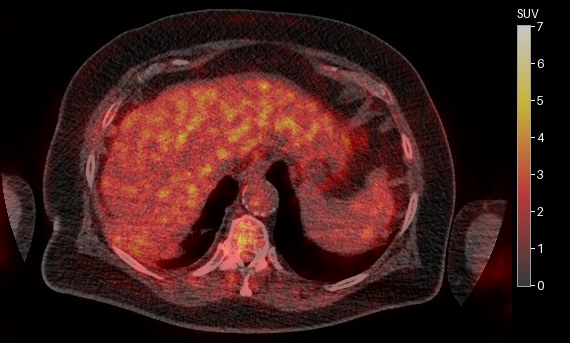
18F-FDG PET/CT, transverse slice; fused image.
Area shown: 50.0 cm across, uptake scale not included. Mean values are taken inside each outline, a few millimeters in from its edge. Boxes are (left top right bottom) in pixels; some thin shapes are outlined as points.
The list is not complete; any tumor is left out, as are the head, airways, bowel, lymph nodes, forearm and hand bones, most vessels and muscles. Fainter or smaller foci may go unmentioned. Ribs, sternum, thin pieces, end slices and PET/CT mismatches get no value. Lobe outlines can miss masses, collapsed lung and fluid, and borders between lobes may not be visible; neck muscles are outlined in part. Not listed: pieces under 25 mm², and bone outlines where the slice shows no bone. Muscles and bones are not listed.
Lower chest and upper abdomen.
Liver (101 72 334 255): SUVmean 2.6. Left lower lobe outline 280,161 287,169 288,183 297,201 297,235 326,253 327,257 329,253 348,258 364,255 385,246 394,233 384,251 367,268 347,277 326,280 306,277 292,267 275,242 280,192 266,175 275,162: SUVmean 0.3. Right lower lobe (194 176 237 230) and outline 210,231 213,232 211,242 194,262 176,268 164,268 158,263 176,256 180,244 188,254 188,242 193,250 198,244 198,237: SUVmean 0.4. Spleen (298 169 393 252): SUVmean 1.8. Stomach, (303 139 344 183), SUVmean 1.6. Aorta (241 179 279 215): SUVmean 1.7. The inferior vena cava is at (218 153 239 174), SUVmean 1.4.